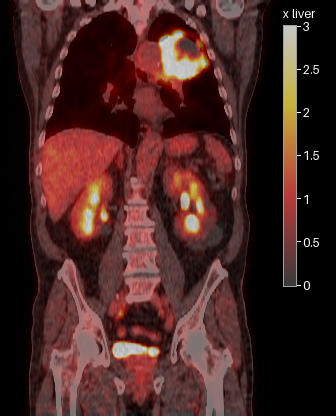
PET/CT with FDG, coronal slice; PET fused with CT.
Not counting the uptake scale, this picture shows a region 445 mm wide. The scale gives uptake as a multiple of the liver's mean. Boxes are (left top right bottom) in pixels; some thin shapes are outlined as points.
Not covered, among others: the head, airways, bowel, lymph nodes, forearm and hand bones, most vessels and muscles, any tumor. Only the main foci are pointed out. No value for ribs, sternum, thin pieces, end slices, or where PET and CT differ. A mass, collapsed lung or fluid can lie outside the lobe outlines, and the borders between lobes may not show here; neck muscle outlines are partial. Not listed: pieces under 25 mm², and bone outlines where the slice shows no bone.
The plane lies in the middle of the trunk.
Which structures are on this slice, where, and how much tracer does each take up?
| Structure | Location | Uptake |
|---|---|---|
| right adrenal | (117 153 123 168) | - |
| bladder | (114 344 158 359) | peak above the display maximum of 3 x liver |
| left kidney | (163 166 215 237) | about 1.7 x liver |
| right kidney | (71 175 111 240) | about 1.7 x liver |
| liver | (42 128 121 221) | here 1.1 times the whole liver's mean |
| lower lobe of the left lung | (161 75 230 140) | about 0.2 x liver |
| lower lobe of the right lung | (45 63 138 146) | about 0.3 x liver |
| upper lobe of the left lung | (148 13 196 40) and (200 63 213 77) and (183 81 190 90) | about 0.4 x liver |
| upper lobe of the right lung | (62 13 136 74) | about 0.3 x liver |
| pancreas | (189 166 197 171) | - |
| spleen | (204 134 231 174) | about 0.7 x liver |
| stomach with its contents | (164 134 197 155) | about 0.9 x liver |
| left atrium | (133 91 158 118) | about 0.7 x liver |
| aorta | (136 131 160 180) and (146 41 162 62) | about 0.7 x liver |
| left iliac artery | (167 310 172 321) and (162 297 167 302) | - |
| right iliac artery | (109 294 117 315) | - |
| left iliac vein | (150 294 160 306) | - |
| left external iliac vein | (164 319 171 331) | - |
| right iliac vein | (115 291 124 318) | - |
| left gluteus medius | (215 282 237 343) | about 0.4 x liver |
| right gluteus medius | (43 278 64 352) | about 0.4 x liver |
| left gluteus minimus | (205 297 222 346) | about 0.3 x liver |
| right gluteus minimus | (55 291 77 346) | about 0.4 x liver |
| left iliopsoas muscle | outline 152,210 157,210 167,243 179,263 182,272 182,296 184,300 194,285 200,281 202,275 206,275 203,290 191,309 182,318 177,318 173,312 171,303 167,299 161,284 161,269 157,259 158,247 154,237 156,222 151,218 | about 0.2 x liver |
| right iliopsoas muscle | outline 117,216 120,216 122,238 121,255 123,265 120,284 113,294 113,299 106,303 102,315 96,315 87,306 86,300 81,293 80,285 88,297 93,297 94,300 101,299 100,266 108,249 | about 0.3 x liver |
| left iliac bone and acetabulum | outline 218,260 221,268 226,272 226,277 222,277 221,281 215,285 205,303 202,316 205,334 203,337 190,337 185,343 178,343 176,359 175,362 172,362 170,357 175,328 180,319 186,316 195,306 205,287 211,266 213,263 217,263 | about 0.4 x liver |
| left ischiopubic ramus | (153 375 163 393) | - |
| right iliac bone and acetabulum | outline 65,260 75,266 75,277 80,296 88,309 95,313 101,322 108,350 108,365 98,365 97,360 101,350 97,349 93,343 88,343 87,340 78,343 76,338 73,337 79,321 76,300 63,278 58,277 58,272 64,265 | about 0.5 x liver |
| right ischiopubic ramus and ischium | (114 378 124 393) | - |
| left clavicle | (186 0 193 8) | - |
| right clavicle | (86 0 94 5) | - |
| left femur | (180 338 232 415) | about 0.3 x liver |
| right femur | (50 338 97 415) | about 0.4 x liver |
| left humerus | (216 0 243 18) | about 0.1 x liver |
| right humerus | (37 0 58 12) | about 0.2 x liver |
| left scapula | (197 6 204 15) | - |
| right scapula | (71 0 79 5) | - |
| vertebrae (parts of 8 levels) | (126 0 131 2) and (146 0 150 2) and (117 0 160 21) and (131 22 146 30) and (132 185 138 190) and (128 194 144 202) and (125 206 149 224) and (125 228 154 246) and (125 253 158 271) and (125 278 159 299) | about 0.6 x liver |
| right ribs | (104 0 119 12) and (80 19 90 24) and (67 31 75 40) and (60 50 66 58) and (55 69 61 77) and (53 88 59 96) and (45 106 52 118) and (39 131 44 146) and (36 163 40 174) and (41 197 44 205) | - |
| left ribs | (158 0 173 12) and (186 19 195 27) and (200 34 207 43) and (208 50 214 58) and (214 69 221 80) and (219 88 226 99) and (224 106 231 118) and (230 131 235 143) and (235 160 240 168) and (232 188 235 199) | - |
On PET there is increased uptake at (113 341 146 356) and (148 347 158 356), in or next to the bladder (brightest of these: peak above the display maximum of 3 x liver). On PET there is increased uptake at (180 194 189 209), (186 216 198 230) and (197 197 202 212), in or next to the left kidney (highest among them: peak above the display maximum of 3 x liver). Increased uptake in or close to the right kidney lies at (82 210 93 234), (89 185 99 205) and (101 210 107 221); highest among them: peak above the display maximum of 3 x liver.
Increased uptake in the chest, left of the midline, next to the upper lobe of the left lung and the aorta covers (156 28 209 83) (peak above the display maximum of 3 x liver). Focal uptake in the chest, left of the midline, next to a left rib, at (197 41 203 49): up to 2.0 x liver.